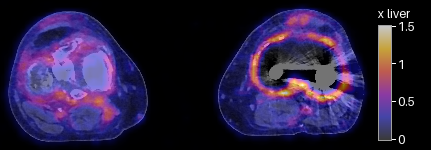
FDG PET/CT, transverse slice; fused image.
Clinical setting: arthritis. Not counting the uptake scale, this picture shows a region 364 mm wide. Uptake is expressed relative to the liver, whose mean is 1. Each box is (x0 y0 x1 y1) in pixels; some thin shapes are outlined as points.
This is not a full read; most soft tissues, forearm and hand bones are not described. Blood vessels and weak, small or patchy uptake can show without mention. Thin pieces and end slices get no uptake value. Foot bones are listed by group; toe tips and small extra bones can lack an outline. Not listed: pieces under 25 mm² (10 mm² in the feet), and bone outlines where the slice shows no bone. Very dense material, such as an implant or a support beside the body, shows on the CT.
Knee region.
Structures:
- Left femur: (311 58 351 98) and (265 54 288 80)
- Right femur: (81 45 112 90) and (30 68 52 92)
- Right tibia: (50 35 87 98) and (28 59 37 70); about 0.3 x liver
Increased uptake in the left knee region, next to the left femur covers (261 79 348 101) (peak above the display maximum of 1.5 x liver). A focus of increased uptake lies in the left knee region, at (251 53 259 84); up to 1.1 x liver. A blood vessel, other physiologic uptake, inflammation or a lesion can look like this.